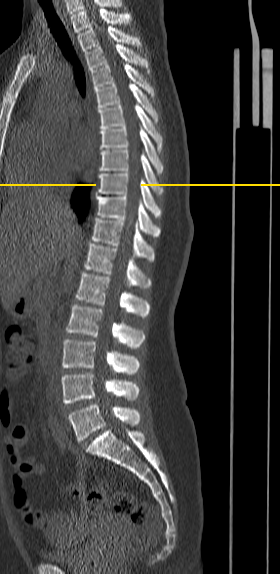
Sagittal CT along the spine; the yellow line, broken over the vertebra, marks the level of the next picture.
Level: T9.
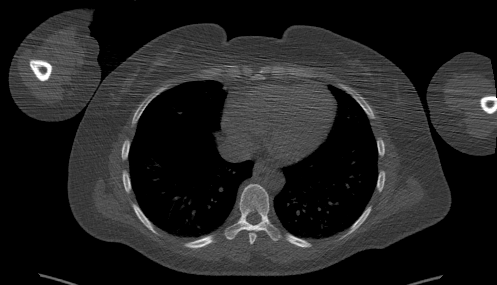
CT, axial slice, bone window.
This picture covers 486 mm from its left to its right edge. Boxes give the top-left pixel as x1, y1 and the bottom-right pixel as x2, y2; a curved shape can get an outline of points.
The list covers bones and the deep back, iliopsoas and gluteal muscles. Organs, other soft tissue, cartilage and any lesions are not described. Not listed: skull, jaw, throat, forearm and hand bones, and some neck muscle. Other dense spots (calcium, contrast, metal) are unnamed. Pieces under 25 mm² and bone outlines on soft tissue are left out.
| Structure | Location |
|---|---|
| part of T8 | x1=250 y1=233 x2=256 y2=241 |
| T9 | x1=225 y1=185 x2=280 y2=239 |
| left rib 5 | x1=343 y1=86 x2=374 y2=118 |
| left rib 6 | x1=378 y1=139 x2=384 y2=157 |
| left rib 7 | x1=377 y1=171 x2=384 y2=191 |
| left rib 8 | x1=340 y1=207 x2=370 y2=239 |
| left rib 9 | x1=281 y1=234 x2=310 y2=247 |
| right rib 5 | x1=132 y1=87 x2=166 y2=126 |
| right rib 6 | x1=122 y1=140 x2=129 y2=160 |
| right rib 7 | x1=123 y1=171 x2=131 y2=193 |
| right rib 8 | x1=134 y1=205 x2=156 y2=233 |
| right rib 9 | x1=186 y1=236 x2=214 y2=247 |
| sternum | x1=249 y1=73 x2=260 y2=81 |
| left humerus | x1=479 y1=95 x2=496 y2=114 |
| right humerus | x1=29 y1=59 x2=52 y2=81 |
| left paraspinal muscles | x1=256 y1=234 x2=298 y2=259 |
| right paraspinal muscles | x1=210 y1=233 x2=249 y2=258 |